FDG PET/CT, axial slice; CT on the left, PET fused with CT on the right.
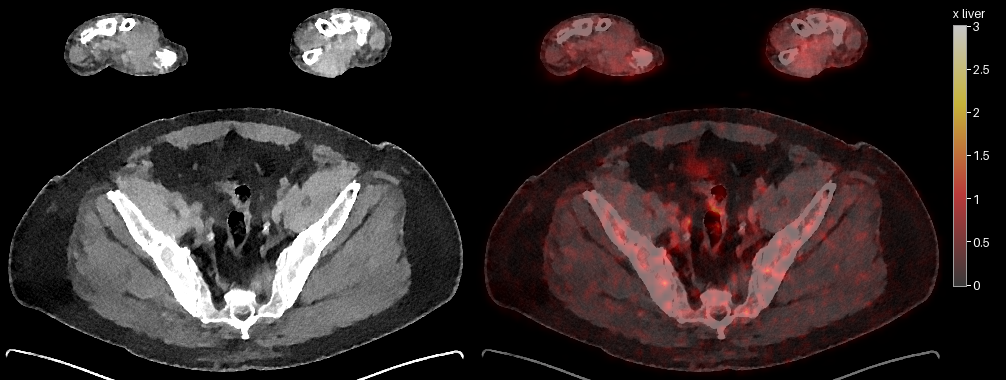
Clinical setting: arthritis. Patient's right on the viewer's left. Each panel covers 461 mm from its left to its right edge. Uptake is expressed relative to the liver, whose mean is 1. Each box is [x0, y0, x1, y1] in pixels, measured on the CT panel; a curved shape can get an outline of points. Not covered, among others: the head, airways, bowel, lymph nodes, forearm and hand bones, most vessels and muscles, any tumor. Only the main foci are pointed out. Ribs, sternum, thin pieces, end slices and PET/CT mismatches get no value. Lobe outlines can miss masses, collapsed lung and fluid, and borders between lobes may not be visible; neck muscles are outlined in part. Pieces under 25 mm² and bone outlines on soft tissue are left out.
Pelvic level.
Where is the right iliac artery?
At [191, 203, 204, 213].
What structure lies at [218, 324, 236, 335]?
Right deep back muscles.
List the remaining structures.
Left deep back muscles: [257, 322, 270, 335]
Left iliopsoas: [280, 163, 354, 229]; mean uptake 0.2 times the liver's
Left ilium: outline 354,180 360,183 360,187 344,224 322,248 302,289 288,307 288,297 281,281 288,248 298,234 316,222; mean uptake 0.5 times the liver's
Right gluteus maximus: outline 77,276 151,310 191,317 207,336 205,343 197,346 172,343 104,315 78,292 74,283; mean uptake 0.2 times the liver's
Right iliopsoas: [120, 177, 190, 236]; mean uptake 0.2 times the liver's
Left iliac artery: [279, 180, 290, 188]
Left gluteus medius: [314, 191, 397, 295]; mean uptake 0.2 times the liver's
Left iliac vein: [271, 203, 280, 222]
Right gluteus minimus: outline 98,199 110,203 146,258 135,255 112,235 95,207; mean uptake 0.2 times the liver's
Left gluteus maximus: [283, 270, 405, 339]; mean uptake 0.2 times the liver's
Sacrum: outline 283,251 285,259 280,287 285,294 285,307 279,316 258,316 248,327 248,338 243,338 241,330 228,321 204,323 203,317 198,316 197,285 192,278 188,257 210,290 214,309 222,311 228,306 224,294 232,288 254,293 254,303 258,307 267,305 277,269 275,262; mean uptake 0.6 times the liver's
Right iliac vein: [192, 217, 205, 233]
Left gluteus minimus: outline 366,187 379,188 379,198 344,242 329,247 329,242 351,215 358,193; mean uptake 0.3 times the liver's
Right gluteus medius: [75, 211, 170, 301]; mean uptake 0.2 times the liver's
Right ilium: outline 109,190 123,194 147,222 185,251 185,261 196,291 194,315 181,306 155,260 127,229 115,203 107,198; mean uptake 0.5 times the liver's